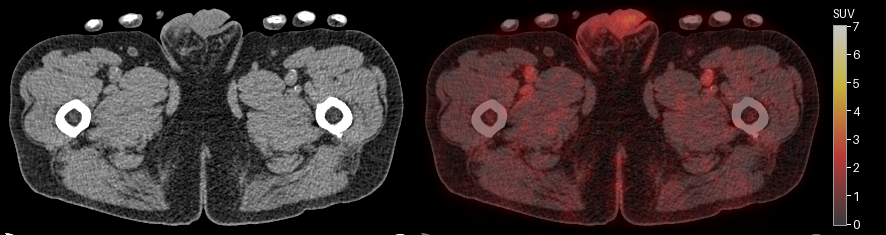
18F-FDG PET/CT, axial slice; CT on the left, PET fused with CT on the right.
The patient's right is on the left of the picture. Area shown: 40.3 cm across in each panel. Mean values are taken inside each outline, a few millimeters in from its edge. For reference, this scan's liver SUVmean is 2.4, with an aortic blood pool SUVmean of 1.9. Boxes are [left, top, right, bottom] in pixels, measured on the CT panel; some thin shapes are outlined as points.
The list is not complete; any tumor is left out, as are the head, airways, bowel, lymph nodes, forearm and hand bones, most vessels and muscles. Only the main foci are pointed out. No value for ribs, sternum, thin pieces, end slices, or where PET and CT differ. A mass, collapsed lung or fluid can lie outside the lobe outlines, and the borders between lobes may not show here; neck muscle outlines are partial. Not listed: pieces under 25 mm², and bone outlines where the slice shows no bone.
Upper thighs.
Left gluteus maximus [247, 146, 347, 208]: SUVmean 0.7. The right gluteus maximus is at [59, 151, 160, 207], SUVmean 0.8. The left femur is at [316, 97, 352, 136], SUVmean 0.7. Right femur [55, 99, 90, 136]: SUVmean 0.8.